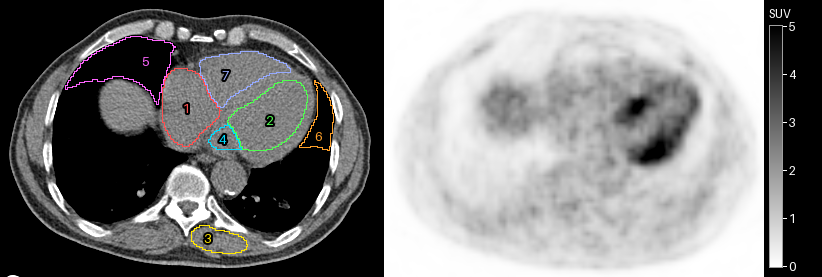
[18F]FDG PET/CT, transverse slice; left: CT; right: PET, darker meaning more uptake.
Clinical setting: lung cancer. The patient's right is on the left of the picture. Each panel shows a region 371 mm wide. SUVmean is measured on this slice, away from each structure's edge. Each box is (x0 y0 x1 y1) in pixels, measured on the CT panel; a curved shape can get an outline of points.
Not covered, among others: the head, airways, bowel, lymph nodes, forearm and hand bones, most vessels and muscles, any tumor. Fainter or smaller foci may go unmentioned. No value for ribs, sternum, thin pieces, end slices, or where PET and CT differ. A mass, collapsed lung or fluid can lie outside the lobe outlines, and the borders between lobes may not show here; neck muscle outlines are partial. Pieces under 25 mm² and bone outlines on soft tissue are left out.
Level of the lung bases and upper abdomen.
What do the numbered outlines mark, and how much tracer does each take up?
1: right atrium, SUVmean about 1.7, below the liver
2: left ventricle, SUVmean about 2.9, above the liver
3: left deep back muscles, SUVmean about 1.1
4: left atrium, SUVmean about 1.8, below the liver
5: right middle lobe, SUVmean about 0.4, well below the liver
6: left upper lobe, SUVmean about 0.5, well below the liver
7: right ventricle, SUVmean about 1.6, below the liver
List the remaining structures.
Liver: (99 79 152 130); SUVmean about 2.3
Left lower lobe: (225 147 329 232); SUVmean about 1.0, below the liver
Right lower lobe: (53 80 186 223); SUVmean about 0.6, well below the liver
Myocardium: outline 291,71 306,77 315,93 315,110 309,129 286,155 272,161 253,161 242,150 272,150 296,132 307,109 307,90 296,79 282,79 252,101 237,107 227,119 224,118 224,107 231,97 260,79; SUVmean about 3.1, above the liver
Aorta: (211 160 246 195); SUVmean about 1.6, below the liver
Inferior vena cava: (167 134 198 152)
Right deep back muscles: (123 220 179 247); SUVmean about 0.9
Sternum: (191 35 211 41)
Vertebrae (parts of two levels): (182 167 207 187) and (194 200 209 213) and (167 202 179 212) and outline 165,210 170,213 179,213 185,217 192,217 194,214 209,215 207,218 197,221 185,233 184,228 177,223 176,219 168,216
Right ribs: (82 34 112 58) and (45 94 58 124) and (43 145 52 172) and (50 183 67 212) and (136 195 167 221) and (80 220 110 236)
Left ribs: (290 45 315 69) and (331 93 341 122) and (330 142 338 172) and (313 187 329 215) and outline 210,197 244,230 232,230 221,225 207,205 and (264 228 300 246)